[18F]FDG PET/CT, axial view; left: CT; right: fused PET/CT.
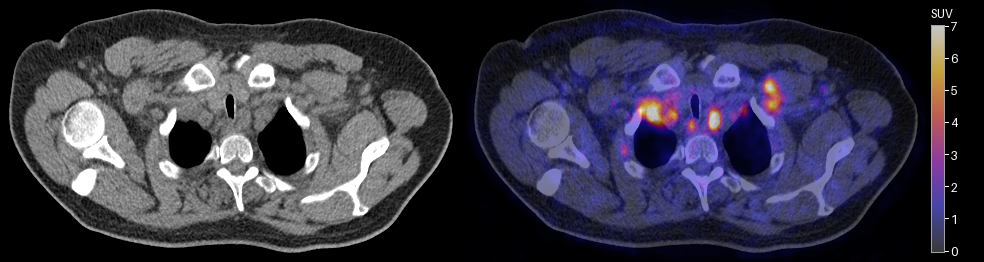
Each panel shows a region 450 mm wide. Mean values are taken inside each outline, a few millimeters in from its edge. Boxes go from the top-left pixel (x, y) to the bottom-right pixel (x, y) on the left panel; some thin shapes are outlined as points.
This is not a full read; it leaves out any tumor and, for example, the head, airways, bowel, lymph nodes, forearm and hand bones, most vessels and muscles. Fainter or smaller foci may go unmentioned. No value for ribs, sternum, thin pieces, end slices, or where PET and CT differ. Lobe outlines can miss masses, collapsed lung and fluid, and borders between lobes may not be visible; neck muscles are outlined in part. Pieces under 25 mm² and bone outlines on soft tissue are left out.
Level of the thoracic inlet.
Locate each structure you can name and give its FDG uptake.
Left upper lobe, (259, 109) to (304, 173), SUVmean 0.6 away from the focus. Right upper lobe, (170, 122) to (209, 165), SUVmean 0.5. Left thyroid lobe: (227, 85) to (247, 101). Right thyroid lobe at (210, 85) to (226, 109). The left deep back muscles are at (243, 182) to (271, 207), SUVmean 0.8. Right deep back muscles, (195, 179) to (231, 208), SUVmean 0.8. Left clavicle, (248, 62) to (276, 87), SUVmean 1.4. The right clavicle is at (178, 63) to (214, 90), SUVmean 1.5. The right humerus is at (61, 101) to (104, 150), SUVmean 0.5. The left scapula is at outline (381, 137) (388, 145) (369, 164) (357, 192) (360, 203) (367, 208) (364, 213) (353, 214) (354, 203) (343, 190) (335, 191) (320, 202) (300, 204) (305, 197) (331, 190) (353, 179) (360, 170) (364, 149), SUVmean 1.0. Right scapula, (81, 134) to (124, 168) and (71, 166) to (102, 195), SUVmean 0.8. The sternum is at (236, 56) to (250, 68). Vertebrae (parts of two levels) (220, 136) to (252, 163) and (247, 168) to (257, 173) and outline (220, 170) (225, 170) (230, 176) (235, 177) (257, 171) (240, 187) (242, 210) (236, 207) (232, 188) (222, 176) (218, 175) (217, 171) and (256, 177) to (274, 192): SUVmean 1.4. Right ribs: (160, 111) to (174, 134) and (209, 148) to (217, 159) and (160, 162) to (179, 178). The left ribs are at (286, 99) to (308, 128) and (305, 154) to (318, 173) and (265, 173) to (291, 189).
A focus of increased uptake lies in the lower neck or upper chest, near the midline, at (241, 105) to (257, 133); peak above SUV 7, the top of the scale. There is a focus of increased uptake in the chest, right of the midline, next to the right upper lobe and the right thyroid lobe (peak above SUV 7, the top of the scale), at (171, 95) to (213, 128). There is a focus of increased uptake in the lower neck or upper chest, left of the midline, next to a left rib (peak above SUV 7, the top of the scale), at (297, 77) to (318, 114). There is a focus of increased uptake in the lower neck or upper chest, near the midline (peak SUV 5.6 in this picture), at (221, 119) to (231, 132). A focus of increased uptake lies at the edge of the left upper lobe, at (273, 104) to (282, 116); peak SUV 4.5 in this picture. A focus of increased uptake lies in the lower neck or upper chest, right of the midline, at (156, 145) to (161, 155); peak SUV 3.8 in this picture.